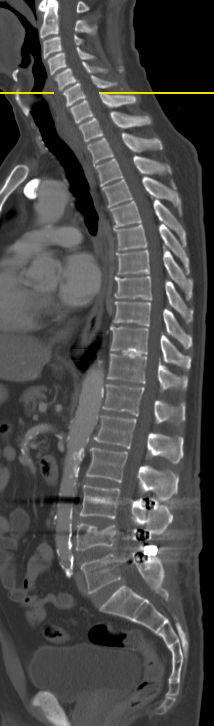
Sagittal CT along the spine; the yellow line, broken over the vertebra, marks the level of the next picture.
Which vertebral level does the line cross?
Level: C6.
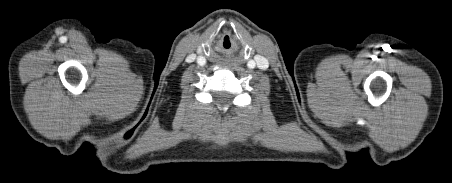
Transverse CT slice, soft-tissue window.
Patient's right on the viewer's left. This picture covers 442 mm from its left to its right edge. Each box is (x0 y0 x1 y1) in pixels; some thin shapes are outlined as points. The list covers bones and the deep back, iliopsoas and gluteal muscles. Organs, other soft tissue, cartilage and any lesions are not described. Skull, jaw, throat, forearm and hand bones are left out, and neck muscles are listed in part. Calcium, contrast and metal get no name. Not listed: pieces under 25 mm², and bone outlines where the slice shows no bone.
| Structure | Location |
|---|---|
| C6 vertebra | (195 69 251 91) and (196 95 211 102) and (236 102 247 104) |
| part of C7 | (235 94 251 102) |
| left humerus | (364 70 391 106) |
| right humerus | (58 60 87 94) |
| left deep back muscles (part) | (228 109 255 137) |
| right deep back muscles (part) | (187 108 214 134) |